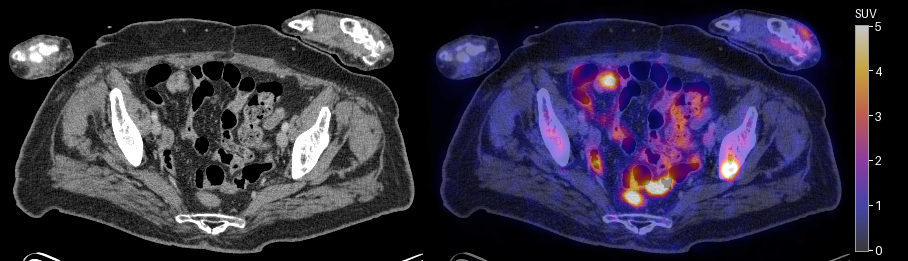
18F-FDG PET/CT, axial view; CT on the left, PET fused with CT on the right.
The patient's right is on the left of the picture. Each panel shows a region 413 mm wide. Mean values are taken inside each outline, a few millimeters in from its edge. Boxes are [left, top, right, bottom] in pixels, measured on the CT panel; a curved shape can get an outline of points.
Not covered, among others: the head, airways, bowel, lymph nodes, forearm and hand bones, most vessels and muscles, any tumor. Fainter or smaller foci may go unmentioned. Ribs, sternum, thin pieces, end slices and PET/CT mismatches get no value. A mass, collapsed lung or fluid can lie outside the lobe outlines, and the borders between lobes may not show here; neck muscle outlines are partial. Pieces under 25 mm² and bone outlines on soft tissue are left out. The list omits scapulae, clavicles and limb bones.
Pelvic level.
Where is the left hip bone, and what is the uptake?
At [292, 106, 330, 177]; SUVmean about 1.7 outside the focus.
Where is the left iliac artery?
At [282, 121, 287, 131].
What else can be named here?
Left gluteus medius: [334, 107, 378, 179] and [314, 177, 324, 182]; SUVmean about 0.6
Left iliac vein: [275, 131, 287, 148]
Right gluteus minimus: [91, 86, 122, 157]; SUVmean about 0.6
Right iliac artery: [151, 112, 157, 120]
Right gluteus medius: [63, 91, 99, 159]; SUVmean about 0.7
Right gluteus maximus: outline 60,158 97,167 144,189 167,207 173,222 160,225 102,197 61,186 52,177; SUVmean about 0.4
Right hip bone: [109, 89, 142, 165]; SUVmean about 1.6
Right iliac vein: [151, 121, 161, 136]
Left gluteus maximus: outline 368,175 373,175 379,186 368,199 354,200 270,225 258,222 258,218 278,204; SUVmean about 0.4
Left iliopsoas: outline 325,87 333,89 333,100 322,107 313,123 299,136 289,137 289,120; SUVmean about 0.8
Left gluteus minimus: outline 342,104 348,107 344,142 327,168 312,174 334,137 335,112; SUVmean about 0.5
Right iliopsoas: outline 111,74 119,75 147,109 150,125 145,133 140,133 132,122 120,91 109,79; SUVmean about 0.8
Sacrum: [175, 214, 244, 233]; SUVmean about 0.8
A focus of increased uptake lies in the left hip bone, at [295, 159, 310, 177]; peak over SUV 5, where the scale ends.
There is also increased uptake at [217, 176, 244, 194], [197, 187, 213, 204] and [174, 75, 188, 86] (brightest of these: peak over SUV 5, where the scale ends).